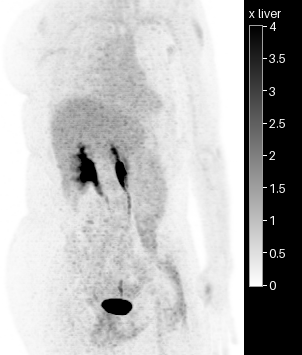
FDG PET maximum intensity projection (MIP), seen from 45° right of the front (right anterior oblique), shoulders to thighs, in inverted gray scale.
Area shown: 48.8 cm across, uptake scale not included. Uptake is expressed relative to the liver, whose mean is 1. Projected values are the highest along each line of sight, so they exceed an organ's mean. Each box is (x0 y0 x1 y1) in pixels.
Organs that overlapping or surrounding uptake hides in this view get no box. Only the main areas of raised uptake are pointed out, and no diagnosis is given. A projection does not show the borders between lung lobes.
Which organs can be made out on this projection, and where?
[{"structure": "heart", "location": "(99 63 163 113)", "uptake": "peak uptake 1.6 times the liver's mean"}, {"structure": "liver", "location": "(48 87 146 192)", "uptake": "projected value about 1.3 x the liver's mean"}, {"structure": "left kidney", "location": "(101 133 135 190)", "uptake": "peak above 4 times the liver's mean, the top of the scale"}, {"structure": "right kidney", "location": "(62 130 102 192)", "uptake": "peak above 4 times the liver's mean, the top of the scale"}, {"structure": "urinary bladder", "location": "(99 291 136 316)", "uptake": "peak above 4 times the liver's mean, the top of the scale"}]